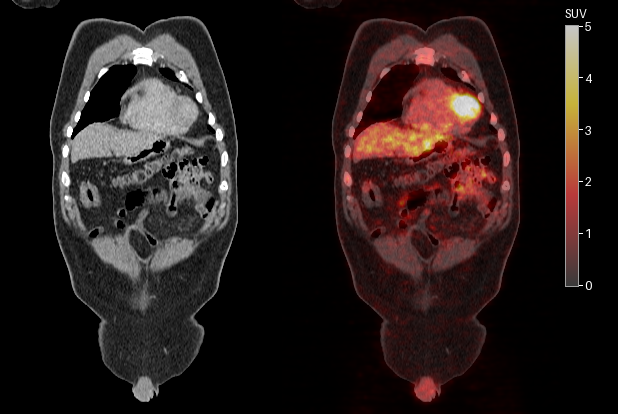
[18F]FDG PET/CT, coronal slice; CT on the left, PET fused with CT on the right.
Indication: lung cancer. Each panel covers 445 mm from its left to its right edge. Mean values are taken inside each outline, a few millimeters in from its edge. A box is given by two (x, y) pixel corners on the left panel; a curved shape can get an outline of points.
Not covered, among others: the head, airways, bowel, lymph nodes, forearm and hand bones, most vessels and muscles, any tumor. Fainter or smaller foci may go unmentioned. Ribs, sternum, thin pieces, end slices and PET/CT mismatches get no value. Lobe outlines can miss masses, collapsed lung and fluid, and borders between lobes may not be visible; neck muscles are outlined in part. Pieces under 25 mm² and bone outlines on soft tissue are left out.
The plane lies in the front part of the trunk.
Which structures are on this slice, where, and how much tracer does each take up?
On this slice:
- Liver: (70, 124)-(160, 162); SUVmean 2.4
- Right middle lobe: (72, 88)-(124, 136); SUVmean 0.3
- Left upper lobe: (159, 67)-(177, 80) and (207, 126)-(213, 130)
- Right upper lobe: (90, 66)-(135, 95); SUVmean 0.4
- Stomach: (123, 139)-(169, 164); SUVmean 1.6
- Myocardium: (169, 96)-(198, 126); SUVmean 4.9
- Right atrium: (130, 112)-(135, 117)
- Left ventricle: (179, 105)-(192, 119)
- Right ventricle: (130, 79)-(185, 134); SUVmean 1.7
- Sternum: (132, 47)-(152, 65)
- Right ribs: (97, 69)-(105, 78) and (84, 92)-(88, 100) and (75, 112)-(79, 121) and (67, 127)-(71, 136) and (62, 144)-(67, 154) and (62, 172)-(67, 184)
- Left ribs: (178, 71)-(187, 81) and (197, 92)-(202, 102) and (209, 112)-(214, 125) and (217, 129)-(221, 138) and (222, 152)-(227, 164) and (221, 180)-(226, 188)